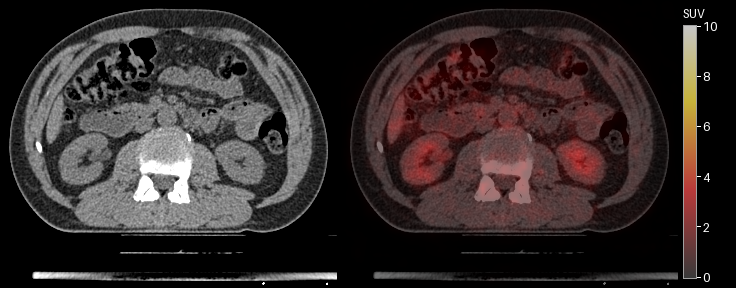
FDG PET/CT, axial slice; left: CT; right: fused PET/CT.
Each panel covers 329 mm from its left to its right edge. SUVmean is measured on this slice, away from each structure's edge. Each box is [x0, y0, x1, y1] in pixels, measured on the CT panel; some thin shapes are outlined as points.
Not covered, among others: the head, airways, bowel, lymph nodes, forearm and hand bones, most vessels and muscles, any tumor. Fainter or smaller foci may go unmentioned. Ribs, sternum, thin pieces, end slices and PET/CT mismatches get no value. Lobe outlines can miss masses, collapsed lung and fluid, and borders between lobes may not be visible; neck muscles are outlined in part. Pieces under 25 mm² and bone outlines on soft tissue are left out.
The slice passes through the abdomen.
| Structure | Location | Uptake |
|---|---|---|
| left kidney | [215, 140, 263, 184] | SUVmean about 2.2 |
| right kidney | [58, 134, 106, 184] | SUVmean about 1.9 |
| liver | [46, 95, 63, 142] | SUVmean about 1.7 |
| pancreas | [132, 103, 145, 110] | - |
| aorta | [157, 106, 176, 125] | SUVmean about 1.2 |
| inferior vena cava | [135, 117, 153, 131] | - |
| left deep back muscles | [169, 194, 245, 227] | SUVmean about 0.8 |
| right deep back muscles | [80, 191, 156, 225] | SUVmean about 0.7 |
| left psoas | [195, 146, 217, 182] | SUVmean about 0.8 |
| right psoas | [115, 143, 134, 179] | SUVmean about 0.8 |
| vertebrae (parts of two levels) | [133, 159, 191, 203] and [142, 188, 157, 199] and [168, 191, 180, 203] | - |
| right rib | [37, 142, 40, 151] | - |